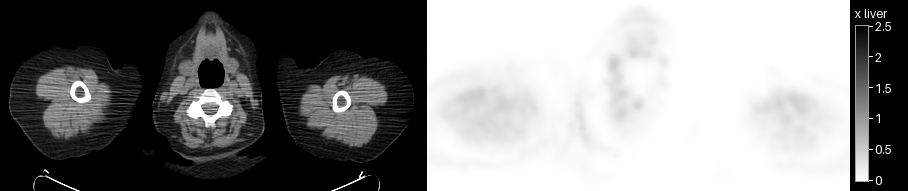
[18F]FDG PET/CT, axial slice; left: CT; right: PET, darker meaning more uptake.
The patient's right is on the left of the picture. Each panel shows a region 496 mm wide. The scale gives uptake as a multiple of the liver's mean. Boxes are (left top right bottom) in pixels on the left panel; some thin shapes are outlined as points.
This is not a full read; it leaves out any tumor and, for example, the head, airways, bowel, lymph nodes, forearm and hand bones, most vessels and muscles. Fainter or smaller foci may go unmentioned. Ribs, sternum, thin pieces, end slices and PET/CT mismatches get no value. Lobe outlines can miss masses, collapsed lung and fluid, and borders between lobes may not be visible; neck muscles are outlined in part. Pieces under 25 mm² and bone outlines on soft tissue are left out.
Middle of the neck.
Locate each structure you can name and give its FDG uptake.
Outlined structures:
- Left humerus: (333 90 350 111); mean uptake 0.3 times the liver's
- Right humerus: (70 81 90 102); mean uptake 0.2 times the liver's
- Cervical vertebrae (parts of two levels): (203 89 217 98) and (188 95 232 126)